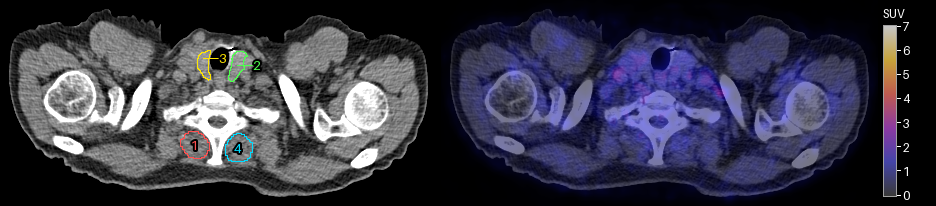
PET/CT with FDG, axial view; CT on the left, PET fused with CT on the right.
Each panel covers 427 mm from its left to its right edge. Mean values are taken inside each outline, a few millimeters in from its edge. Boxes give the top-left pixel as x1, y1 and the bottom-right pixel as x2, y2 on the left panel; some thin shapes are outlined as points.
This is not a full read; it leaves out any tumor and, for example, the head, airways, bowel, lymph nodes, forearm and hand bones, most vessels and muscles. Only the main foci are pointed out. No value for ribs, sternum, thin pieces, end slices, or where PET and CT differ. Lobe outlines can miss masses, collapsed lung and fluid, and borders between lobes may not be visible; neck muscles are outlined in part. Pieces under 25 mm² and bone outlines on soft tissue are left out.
Lower neck and top of the chest.
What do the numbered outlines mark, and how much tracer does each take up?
1: right paraspinal muscles, mean SUV 0.9
2: left lobe of the thyroid
3: right lobe of the thyroid
4: left paraspinal muscles, mean SUV 1.1
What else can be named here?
Left clavicle: x1=278 y1=73 x2=300 y2=121; mean SUV 0.8
Right clavicle: x1=121 y1=78 x2=151 y2=128; mean SUV 0.6
Left humerus: x1=344 y1=82 x2=387 y2=131; mean SUV 0.5
Right humerus: x1=44 y1=71 x2=95 y2=122; mean SUV 0.4
Left scapula: x1=314 y1=110 x2=363 y2=140 and x1=351 y1=149 x2=376 y2=168; mean SUV 0.7
Right scapula: x1=84 y1=91 x2=123 y2=127 and x1=54 y1=136 x2=82 y2=154; mean SUV 0.8
Vertebrae (parts of two levels): x1=204 y1=90 x2=233 y2=103 and outline 200,107 213,111 232,108 237,117 244,117 249,124 227,136 219,153 221,163 208,161 213,157 213,145 203,130 179,123 185,116 198,113; mean SUV 1.2
Right rib: x1=164 y1=102 x2=197 y2=120
Left rib: x1=239 y1=105 x2=278 y2=121